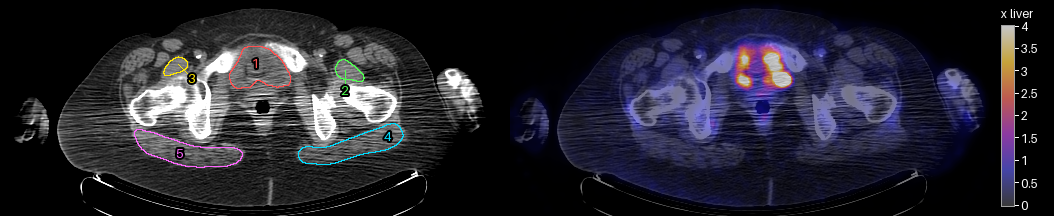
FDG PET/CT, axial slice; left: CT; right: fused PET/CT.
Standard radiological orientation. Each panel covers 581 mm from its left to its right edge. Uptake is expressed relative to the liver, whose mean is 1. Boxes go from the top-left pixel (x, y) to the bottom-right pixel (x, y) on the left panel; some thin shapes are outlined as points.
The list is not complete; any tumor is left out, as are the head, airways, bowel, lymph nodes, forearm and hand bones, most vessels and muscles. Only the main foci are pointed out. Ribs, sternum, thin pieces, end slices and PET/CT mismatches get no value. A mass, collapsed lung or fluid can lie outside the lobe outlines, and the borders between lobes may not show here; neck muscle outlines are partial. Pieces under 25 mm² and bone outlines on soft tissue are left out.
Pelvic level.
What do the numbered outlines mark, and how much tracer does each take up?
1: urinary bladder, peak above 4 times the liver's mean, the top of the scale
2: left iliopsoas, mean uptake 0.3 times the liver's
3: right iliopsoas, mean uptake 0.5 times the liver's
4: left gluteus maximus, mean uptake 0.2 times the liver's
5: right gluteus maximus, mean uptake 0.3 times the liver's
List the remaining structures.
Left femoral artery: (319, 49) to (325, 56)
Right femoral artery: (194, 50) to (200, 57)
Left femoral vein: (314, 51) to (318, 56)
Right femoral vein: (201, 53) to (205, 60)
Left ischium: (312, 95) to (335, 140); mean uptake 0.5 times the liver's
Left pubic bone: (266, 43) to (305, 71)
Right acetabulum, superior pubic ramus and ischium: outline (228, 51) (235, 53) (230, 68) (225, 72) (212, 72) (206, 79) (210, 94) (209, 133) (199, 139) (189, 129) (186, 118) (188, 109) (205, 95) (205, 86) (198, 76); mean uptake 0.6 times the liver's
Left femur: (342, 84) to (396, 122); mean uptake 0.3 times the liver's
Right femur: (129, 75) to (199, 126); mean uptake 0.3 times the liver's
On PET there is increased uptake at (236, 47) to (253, 87) and (262, 48) to (292, 87), in or next to the urinary bladder (highest among them: peak above 4 times the liver's mean, the top of the scale).